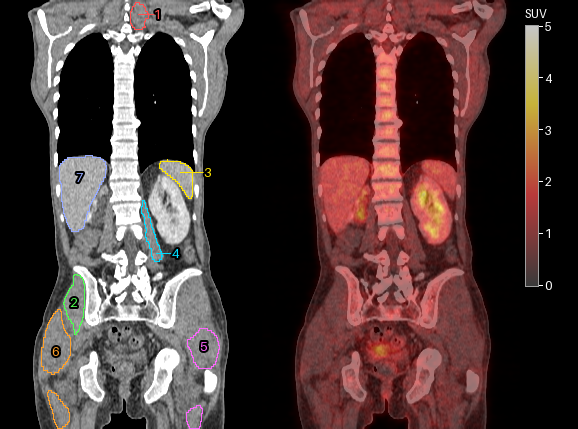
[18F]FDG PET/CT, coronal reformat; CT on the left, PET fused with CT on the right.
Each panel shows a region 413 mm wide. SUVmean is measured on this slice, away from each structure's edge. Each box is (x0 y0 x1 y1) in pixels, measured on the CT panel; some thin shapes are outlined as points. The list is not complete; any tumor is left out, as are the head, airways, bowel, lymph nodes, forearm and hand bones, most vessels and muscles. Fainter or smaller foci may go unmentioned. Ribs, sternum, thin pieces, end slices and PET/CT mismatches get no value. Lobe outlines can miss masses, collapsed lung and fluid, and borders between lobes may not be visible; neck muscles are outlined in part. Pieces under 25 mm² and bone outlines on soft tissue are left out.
The plane lies in the back part of the trunk.
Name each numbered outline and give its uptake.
1: left deep back muscles, SUVmean 1.1
2: right gluteus medius, SUVmean 0.7
3: spleen, SUVmean 1.8, similar to the liver
4: left psoas, SUVmean 0.9
5: left gluteus maximus, SUVmean 0.6
6: right gluteus maximus, SUVmean 0.7
7: liver, SUVmean 1.7
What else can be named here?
Left kidney: (148 176 189 243); SUVmean 2.2, above the liver
Left lower lobe: (134 64 194 171); SUVmean 0.3, well below the liver
Right lower lobe: (57 58 113 162); SUVmean 0.3, well below the liver
Left upper lobe: (137 34 189 78); SUVmean 0.3, well below the liver
Right upper lobe: (61 34 110 74); SUVmean 0.3, well below the liver
Right deep back muscles: (104 4 122 29); SUVmean 1.1
Left gluteus medius: (177 277 208 332); SUVmean 0.8
Right psoas: (100 204 112 250); SUVmean 0.9
Left hip bone: (144 348 178 404); SUVmean 1.0
Left ilium: outline 187,268 197,268 201,273 193,274 180,283 176,290 173,323 170,327 163,327 159,325 158,318 160,316 159,302 165,285 167,281; SUVmean 1.3
Right ilium: (73 266 100 325); SUVmean 1.3
Right hip bone: (79 352 103 402); SUVmean 1.0
Sacrum: (99 287 158 323) and (102 283 105 286); SUVmean 1.2
Left clavicle: (190 2 209 12); SUVmean 0.8
Left femur: (204 369 216 392)
Left scapula: outline 208,30 212,30 212,35 206,47 206,96 203,110 199,115 206,89 204,80 205,54 202,45 197,40 194,40 191,34 200,37 and (210 0 229 20); SUVmean 0.7
Right scapula: outline 38,9 41,9 42,12 44,13 45,25 47,28 48,33 51,36 57,36 59,32 65,32 69,28 70,28 69,31 71,32 71,33 69,33 68,31 66,36 63,35 62,33 60,33 58,36 56,36 51,41 50,45 50,85 48,85 48,49 49,48 49,39 46,34 44,33 41,27 40,21 38,20 38,15 37,14; SUVmean 0.8
Vertebrae (parts of 17 levels): (124 4 128 10) and (124 13 128 21) and (120 24 131 33) and (109 32 124 40) and (127 32 143 42) and (114 47 133 65) and (114 64 133 78) and (114 79 133 93) and (113 94 133 106) and (112 109 137 123) and (110 124 139 140) and (110 142 136 158) and (110 161 138 177) and (110 182 139 201) and (113 202 139 224) and (131 225 141 237) and (116 227 125 239) and outline 120,249 123,251 126,259 124,274 122,274 121,271 122,263 119,261 116,263 110,259 102,258 102,253 106,255 117,255 and (135 251 145 263) and (114 264 129 289) and (132 266 148 289) and (152 274 161 280); SUVmean 1.9
Right ribs: (81 24 93 33) and (104 34 109 38) and (64 43 73 53) and (111 45 115 55) and (57 62 62 70) and (54 77 58 85) and (54 94 58 102) and (54 109 56 119) and (56 127 58 138) and (54 152 56 166) and (56 185 58 196) and (60 215 62 220)
Left ribs: (144 34 149 38) and (174 37 183 46) and (134 45 139 55) and (184 54 191 65) and (190 71 195 81) and (191 90 195 98) and (192 107 195 115) and (192 126 195 136) and (193 150 195 160) and (195 185 197 196) and (193 214 195 218)